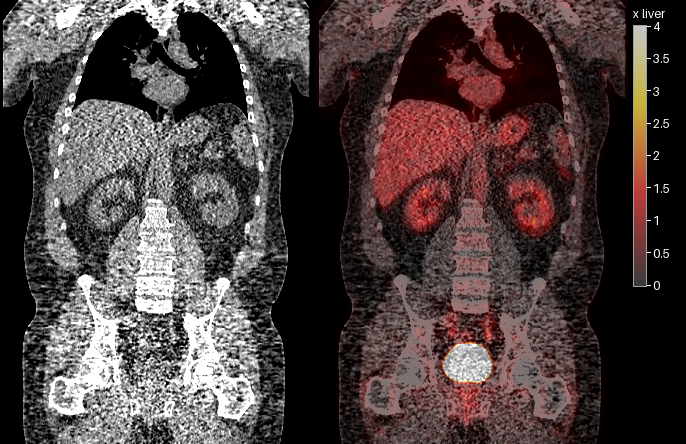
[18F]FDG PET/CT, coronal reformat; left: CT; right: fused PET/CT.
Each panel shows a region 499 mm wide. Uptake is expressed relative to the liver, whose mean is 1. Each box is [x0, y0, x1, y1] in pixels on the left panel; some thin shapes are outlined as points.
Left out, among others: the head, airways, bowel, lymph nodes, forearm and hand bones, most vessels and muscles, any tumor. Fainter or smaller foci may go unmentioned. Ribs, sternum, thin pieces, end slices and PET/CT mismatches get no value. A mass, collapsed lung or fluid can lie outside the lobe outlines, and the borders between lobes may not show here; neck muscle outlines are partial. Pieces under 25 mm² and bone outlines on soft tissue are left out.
The plane lies in the middle of the trunk.
Left adrenal gland at [177, 160, 190, 172]. Right adrenal gland: [132, 164, 141, 175]. Urinary bladder, [134, 360, 167, 374], peak above 4 times the liver's mean, the top of the scale. Left kidney [190, 174, 237, 229]: mean uptake 1.0 times the liver's. Right kidney [89, 179, 132, 229]: mean uptake 1.1 times the liver's. The liver is at [58, 101, 144, 207] and [147, 133, 155, 148], mean uptake on this slice 1.0 times the whole liver's mean. The left lower lobe is at [174, 79, 246, 122], mean uptake 0.2 times the liver's. The right lower lobe is at [74, 84, 155, 119], mean uptake 0.3 times the liver's. Right middle lobe, [79, 72, 137, 90], mean uptake 0.2 times the liver's. Left upper lobe [177, 13, 240, 90]: mean uptake 0.2 times the liver's. Right upper lobe, [84, 13, 156, 72], mean uptake 0.2 times the liver's. Pancreas at [203, 147, 221, 159]. Spleen [231, 126, 254, 168]: mean uptake 0.5 times the liver's. Stomach, [172, 117, 209, 147], mean uptake 1.0 times the liver's. Left atrium, [146, 78, 180, 100], mean uptake 0.9 times the liver's. Aorta, [154, 139, 170, 197] and [170, 45, 187, 61], mean uptake 0.8 times the liver's. Inferior vena cava, [135, 116, 153, 165], mean uptake 0.8 times the liver's. The pulmonary artery is at [134, 64, 151, 74] and [181, 57, 193, 69], mean uptake 0.8 times the liver's. Left gluteus maximus at [236, 437, 240, 443]. Left gluteus medius [218, 290, 254, 371]: mean uptake 0.2 times the liver's. Right gluteus medius [48, 287, 83, 379]: mean uptake 0.2 times the liver's. The left gluteus minimus is at outline 214,333 219,334 222,338 222,342 234,363 235,373 230,373 228,366 220,357, mean uptake 0.2 times the liver's. The right gluteus minimus is at outline 87,319 91,322 93,330 89,345 76,362 73,370 67,376 63,376 63,372 68,368 77,344 80,342, mean uptake 0.2 times the liver's. The left psoas is at [171, 211, 213, 313], mean uptake 0.1 times the liver's. Right iliopsoas, [91, 218, 139, 314], mean uptake 0.1 times the liver's. Left ilium and acetabulum outline 218,278 226,278 229,281 229,288 213,315 210,331 213,349 217,352 218,359 217,362 204,362 196,368 191,368 189,377 198,386 194,387 191,383 183,386 185,362 190,352 190,337 186,329 188,317 191,314 193,317 201,318 212,308 216,301 216,292 218,291 216,289 216,281: mean uptake 0.4 times the liver's. The left inferior pubic (ischiopubic) ramus is at [163, 399, 173, 415], mean uptake 0.5 times the liver's. The right ilium and acetabulum are at outline 80,275 88,275 93,304 97,306 102,316 107,319 114,319 114,352 118,363 119,383 113,381 112,371 100,362 84,361 82,359 94,336 94,321 82,289 77,283 77,278, mean uptake 0.3 times the liver's. Right inferior pubic (ischiopubic) ramus [129, 399, 139, 415]: mean uptake 0.5 times the liver's. Sacrum [135, 297, 170, 313] and [183, 315, 187, 320]: mean uptake 0.4 times the liver's. Left femur [193, 360, 253, 420]: mean uptake 0.2 times the liver's. Right femur, [49, 359, 108, 414], mean uptake 0.2 times the liver's. The left scapula is at [239, 0, 262, 24], mean uptake 0.4 times the liver's. Right scapula [56, 1, 83, 28]: mean uptake 0.4 times the liver's. Vertebrae (parts of 7 levels), [139, 0, 182, 18] and [152, 19, 170, 34] and [148, 199, 159, 201] and [141, 208, 171, 226] and [138, 233, 172, 251] and [138, 255, 173, 274] and [136, 277, 173, 296], mean uptake 0.5 times the liver's. Right ribs at [115, 0, 140, 14] and [93, 32, 101, 39] and [82, 56, 87, 62] and [76, 76, 81, 84] and [69, 94, 74, 100] and [65, 108, 70, 116] and [63, 125, 67, 134] and [58, 144, 62, 154] and [54, 169, 57, 178] and [54, 198, 57, 207] and [61, 223, 64, 228]. Left ribs: [183, 0, 199, 8] and [173, 13, 176, 20] and [218, 23, 227, 30] and [233, 45, 238, 52] and [240, 64, 245, 71] and [243, 81, 248, 87] and [247, 95, 251, 103] and [247, 111, 252, 122] and [253, 135, 257, 146] and [259, 161, 262, 170] and [256, 196, 258, 204] and [246, 223, 248, 232].
On PET there is increased uptake at [126, 343, 175, 381], in or next to the urinary bladder (peak above 4 times the liver's mean, the top of the scale). The bladder's uptake reaches beyond its CT outline.